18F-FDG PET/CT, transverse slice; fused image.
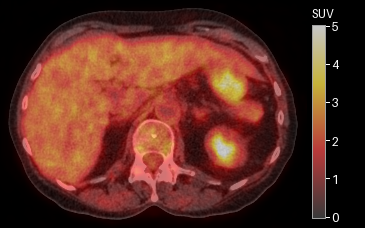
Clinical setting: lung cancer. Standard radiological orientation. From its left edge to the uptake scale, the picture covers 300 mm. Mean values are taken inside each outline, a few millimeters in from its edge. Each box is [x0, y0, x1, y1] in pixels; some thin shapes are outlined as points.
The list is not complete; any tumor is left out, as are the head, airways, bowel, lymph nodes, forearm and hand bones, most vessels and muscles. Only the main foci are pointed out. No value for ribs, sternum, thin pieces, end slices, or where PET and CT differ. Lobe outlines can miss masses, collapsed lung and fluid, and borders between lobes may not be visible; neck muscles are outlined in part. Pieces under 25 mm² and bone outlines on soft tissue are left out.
The slice passes through the abdomen.
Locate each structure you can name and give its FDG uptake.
[{"structure": "left adrenal gland", "location": "[193, 106, 210, 117]"}, {"structure": "right adrenal gland", "location": "[110, 115, 129, 120]"}, {"structure": "left kidney", "location": "[205, 126, 247, 168]", "uptake": "SUVmean 3.2, above the liver"}, {"structure": "liver", "location": "[26, 31, 255, 182]", "uptake": "SUVmean 2.4"}, {"structure": "pancreas", "location": "[228, 101, 259, 120]", "uptake": "SUVmean 2.1, similar to the liver"}, {"structure": "stomach", "location": "[206, 63, 247, 102]", "uptake": "SUVmean 3.4, above the liver"}, {"structure": "aorta", "location": "[154, 97, 179, 120]", "uptake": "SUVmean 1.6, below the liver"}, {"structure": "inferior vena cava", "location": "[110, 100, 139, 114]", "uptake": "SUVmean 2.0, below the liver"}, {"structure": "portal and splenic vein", "location": "[108, 84, 121, 93]"}, {"structure": "left deep back muscles", "location": "[162, 178, 216, 208]", "uptake": "SUVmean 0.9"}, {"structure": "right deep back muscles", "location": "[83, 183, 145, 208]", "uptake": "SUVmean 1.1"}, {"structure": "vertebrae (parts of two levels)", "location": "[129, 120, 194, 184] and [137, 171, 157, 201] and [155, 172, 166, 181]", "uptake": "SUVmean 2.4"}, {"structure": "right ribs", "location": "[31, 64, 41, 77] and [22, 95, 27, 108] and [23, 138, 30, 153] and [91, 177, 104, 182] and [57, 180, 73, 190]"}, {"structure": "left ribs", "location": "[257, 57, 266, 60] and [274, 81, 279, 94] and [279, 111, 282, 123] and [271, 146, 279, 162] and [231, 178, 247, 188]"}]
On PET there is increased uptake at [215, 138, 232, 158], in or next to the left kidney (peak above SUV 5, the top of the scale).